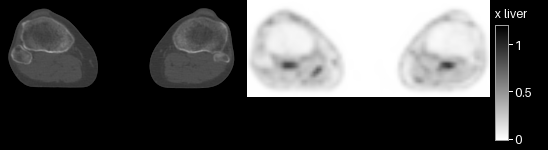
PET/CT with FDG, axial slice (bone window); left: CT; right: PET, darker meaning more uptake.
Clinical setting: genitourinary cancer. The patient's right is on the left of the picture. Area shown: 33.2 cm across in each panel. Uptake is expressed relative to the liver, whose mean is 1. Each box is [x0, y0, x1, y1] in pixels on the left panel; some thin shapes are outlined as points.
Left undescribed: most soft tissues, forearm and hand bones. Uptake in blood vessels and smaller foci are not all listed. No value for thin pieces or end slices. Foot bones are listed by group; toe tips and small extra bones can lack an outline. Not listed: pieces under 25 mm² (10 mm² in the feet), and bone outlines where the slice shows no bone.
Knee region.
Anatomy and uptake:
Left fibula: [212, 51, 229, 61]; about 0.1 x liver
Right fibula: [11, 45, 31, 63]; about 0.2 x liver
Left tibia: [173, 17, 227, 54]; about 0.1 x liver
Right tibia: [20, 17, 73, 53]; about 0.1 x liver